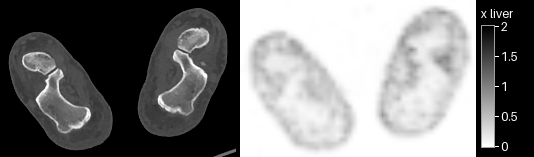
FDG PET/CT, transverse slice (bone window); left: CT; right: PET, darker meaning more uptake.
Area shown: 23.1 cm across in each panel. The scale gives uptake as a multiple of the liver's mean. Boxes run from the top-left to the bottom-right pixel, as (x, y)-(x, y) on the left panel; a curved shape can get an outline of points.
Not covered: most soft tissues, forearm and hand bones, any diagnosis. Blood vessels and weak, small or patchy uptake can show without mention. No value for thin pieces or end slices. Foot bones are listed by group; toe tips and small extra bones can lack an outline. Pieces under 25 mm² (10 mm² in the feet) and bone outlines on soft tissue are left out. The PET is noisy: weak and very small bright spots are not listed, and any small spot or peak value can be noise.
The slice passes through the ankles or feet.
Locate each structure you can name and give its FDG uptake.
Structures:
Left tarsal bones: (158, 27)-(212, 115); mean uptake 0.2 times the liver's
Right tarsal bones: (22, 52)-(91, 132); mean uptake 0.2 times the liver's